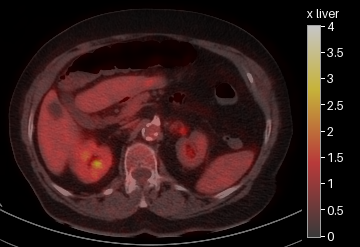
FDG PET/CT, axial slice; PET fused with CT.
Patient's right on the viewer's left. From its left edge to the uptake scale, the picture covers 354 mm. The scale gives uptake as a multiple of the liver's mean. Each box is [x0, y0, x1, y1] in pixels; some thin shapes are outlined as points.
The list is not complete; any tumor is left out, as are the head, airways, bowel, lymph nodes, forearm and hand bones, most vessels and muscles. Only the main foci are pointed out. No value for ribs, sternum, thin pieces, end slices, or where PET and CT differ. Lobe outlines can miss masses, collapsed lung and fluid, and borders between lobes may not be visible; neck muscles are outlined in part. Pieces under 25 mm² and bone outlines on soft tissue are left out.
Abdominal level.
[{"structure": "left adrenal gland", "location": "[169, 122, 181, 130]"}, {"structure": "gallbladder", "location": "[61, 93, 90, 125] and [48, 104, 60, 116]"}, {"structure": "left kidney", "location": "[175, 131, 206, 167]", "uptake": "mean uptake 0.8 times the liver's"}, {"structure": "right kidney", "location": "[70, 141, 111, 182]", "uptake": "mean uptake 1.4 times the liver's"}, {"structure": "liver", "location": "[37, 90, 79, 175] and [82, 76, 151, 111]", "uptake": "here 1.0 times the whole liver's mean"}, {"structure": "pancreas", "location": "[120, 93, 150, 116]"}, {"structure": "spleen", "location": "[196, 150, 254, 193]", "uptake": "mean uptake 0.8 times the liver's"}, {"structure": "stomach", "location": "[147, 76, 167, 88]"}, {"structure": "aorta", "location": "[142, 122, 160, 139]", "uptake": "mean uptake 0.8 times the liver's"}, {"structure": "inferior vena cava", "location": "[121, 123, 129, 127]"}, {"structure": "left deep back muscles", "location": "[150, 187, 198, 217]", "uptake": "mean uptake 0.3 times the liver's"}, {"structure": "right deep back muscles", "location": "[81, 193, 136, 217]", "uptake": "mean uptake 0.3 times the liver's"}, {"structure": "vertebrae (parts of two levels)", "location": "[124, 144, 165, 193] and [140, 198, 145, 206]", "uptake": "mean uptake 0.8 times the liver's"}, {"structure": "right ribs", "location": "[28, 114, 32, 139] and [53, 184, 71, 196] and [104, 189, 111, 194]"}, {"structure": "left ribs", "location": "[265, 120, 270, 142] and [216, 186, 238, 198] and [175, 186, 187, 190]"}]
Increased uptake in or close to the right kidney lies at [94, 160, 100, 166]; peak uptake 2.7 times the liver's mean.